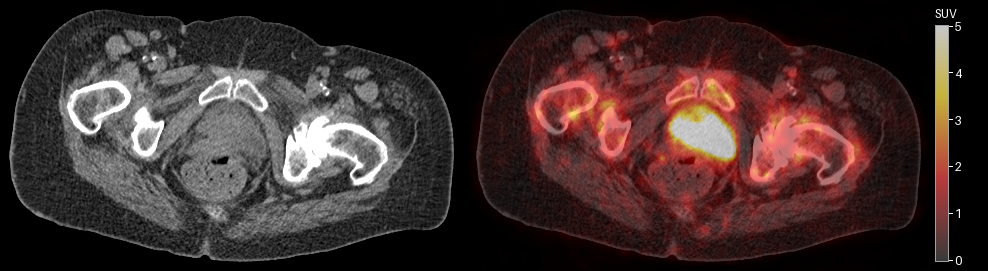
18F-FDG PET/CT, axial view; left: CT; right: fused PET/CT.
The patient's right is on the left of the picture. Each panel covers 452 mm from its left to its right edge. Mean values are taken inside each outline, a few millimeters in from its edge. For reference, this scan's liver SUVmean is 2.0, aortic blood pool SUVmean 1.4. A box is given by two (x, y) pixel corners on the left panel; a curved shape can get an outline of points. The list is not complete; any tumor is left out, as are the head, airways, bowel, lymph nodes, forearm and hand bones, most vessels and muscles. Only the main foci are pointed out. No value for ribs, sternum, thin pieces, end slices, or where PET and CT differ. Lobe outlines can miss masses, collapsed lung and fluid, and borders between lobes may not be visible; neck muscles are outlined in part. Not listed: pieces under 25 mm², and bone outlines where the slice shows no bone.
Pelvic level.
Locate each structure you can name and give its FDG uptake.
On this slice:
- Urinary bladder: (195, 101)-(262, 141); peak above SUV 5, the top of the scale
- Left femoral vein: (307, 84)-(317, 94)
- Left gluteus maximus: (233, 181)-(385, 237); SUVmean 0.7
- Right gluteus maximus: outline (70, 133) (79, 136) (87, 146) (119, 156) (145, 173) (176, 203) (179, 225) (176, 228) (158, 225) (86, 179) (70, 157) (67, 148); SUVmean 0.6
- Left iliopsoas: (335, 96)-(357, 117); SUVmean 1.0
- Right iliopsoas: (118, 63)-(139, 82); SUVmean 1.0
- Left acetabulum and ischium: (283, 124)-(322, 182); SUVmean 1.6
- Left pubic bone: (233, 78)-(266, 111); SUVmean 2.6
- Right ischium: (132, 115)-(163, 155); SUVmean 1.7
- Right pubic bone: (198, 76)-(231, 105); SUVmean 2.1
- Left femur: (304, 115)-(387, 184); SUVmean 1.4
- Right femur: (67, 80)-(131, 134); SUVmean 1.6
Increased uptake in or close to the urinary bladder lies at (203, 110)-(268, 158); peak above SUV 5, the top of the scale.